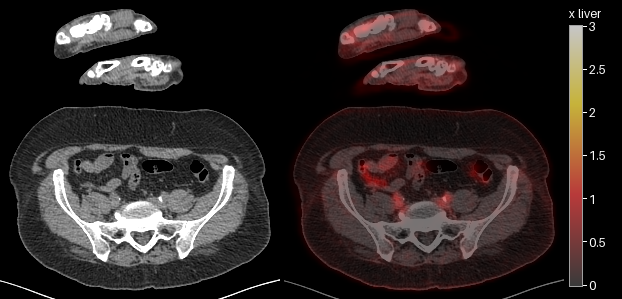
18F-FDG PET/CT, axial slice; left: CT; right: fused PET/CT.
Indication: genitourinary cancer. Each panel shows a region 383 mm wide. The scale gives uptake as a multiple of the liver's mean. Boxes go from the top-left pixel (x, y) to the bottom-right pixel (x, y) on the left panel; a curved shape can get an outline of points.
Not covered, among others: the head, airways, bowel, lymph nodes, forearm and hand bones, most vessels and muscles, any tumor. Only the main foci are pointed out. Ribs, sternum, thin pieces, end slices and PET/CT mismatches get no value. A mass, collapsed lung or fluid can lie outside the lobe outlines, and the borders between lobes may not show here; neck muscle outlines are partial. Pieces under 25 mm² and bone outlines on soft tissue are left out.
The slice passes through the pelvis.
Structures:
Left iliac artery: (159, 193) to (167, 202)
Right iliac artery: (109, 193) to (117, 198)
Left iliac vein: (149, 197) to (166, 208)
Right iliac vein: (110, 198) to (119, 208)
Left deep back muscles: (149, 244) to (173, 263); mean uptake 0.1 times the liver's
Right deep back muscles: (111, 246) to (138, 264); mean uptake 0.1 times the liver's
Left gluteus maximus: (200, 246) to (218, 254)
Right gluteus maximus: (68, 248) to (89, 259)
Left gluteus medius: (197, 178) to (246, 244); mean uptake 0.1 times the liver's
Right gluteus medius: outline (40, 188) (50, 195) (62, 213) (86, 235) (89, 241) (88, 247) (66, 239) (51, 230) (45, 223) (39, 207); mean uptake 0.1 times the liver's
Right gluteus minimus: (50, 182) to (53, 193)
Left iliopsoas: (166, 175) to (222, 217); mean uptake 0.1 times the liver's
Right iliopsoas: (65, 184) to (108, 220); mean uptake 0.1 times the liver's
Left ilium: outline (224, 165) (233, 167) (229, 197) (202, 224) (192, 241) (192, 248) (180, 259) (176, 241) (185, 230) (187, 221) (205, 216) (217, 202) (223, 187); mean uptake 0.2 times the liver's
Right ilium: outline (57, 169) (63, 172) (66, 199) (76, 215) (86, 222) (96, 221) (96, 230) (109, 246) (106, 261) (96, 255) (93, 244) (83, 228) (57, 200) (53, 180) (54, 171); mean uptake 0.1 times the liver's
Sacrum: (96, 211) to (185, 252); mean uptake 0.1 times the liver's
Vertebra: (129, 203) to (141, 206)